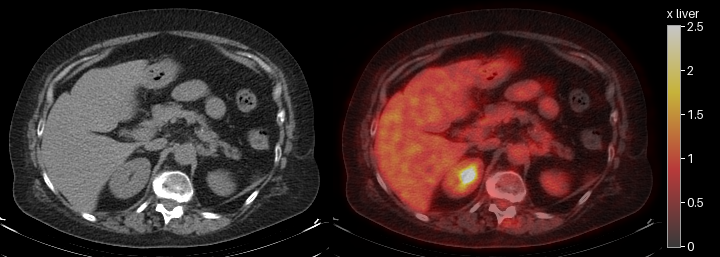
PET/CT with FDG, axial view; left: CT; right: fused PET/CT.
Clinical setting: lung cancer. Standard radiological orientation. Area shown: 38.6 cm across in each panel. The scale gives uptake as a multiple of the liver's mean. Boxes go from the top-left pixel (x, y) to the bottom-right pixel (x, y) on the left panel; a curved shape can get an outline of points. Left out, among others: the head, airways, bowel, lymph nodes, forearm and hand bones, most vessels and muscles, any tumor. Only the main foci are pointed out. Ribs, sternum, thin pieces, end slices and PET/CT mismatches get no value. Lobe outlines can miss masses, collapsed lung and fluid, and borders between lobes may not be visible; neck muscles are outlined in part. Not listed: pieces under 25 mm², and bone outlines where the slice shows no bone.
The slice passes through the abdomen.
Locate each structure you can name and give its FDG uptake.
Left adrenal gland: (199, 146) to (217, 156). Right adrenal gland at (137, 150) to (144, 152). Left kidney: (206, 171) to (233, 195). The right kidney is at (109, 158) to (150, 198), mean uptake 1.5 times the liver's. Liver, (41, 59) to (146, 211), here 1.0 times the whole liver's mean. Pancreas, outline (172, 103) (203, 117) (205, 125) (216, 134) (217, 139) (236, 148) (239, 157) (227, 156) (222, 145) (210, 145) (201, 133) (198, 121) (188, 122) (183, 117) (177, 117) (165, 121) (152, 131) (146, 125) (152, 117) (151, 108) (155, 104), mean uptake 0.7 times the liver's. The stomach is at (140, 58) to (180, 89), mean uptake 0.8 times the liver's. Aorta, (174, 143) to (195, 165), mean uptake 0.9 times the liver's. Inferior vena cava: (144, 137) to (167, 151). Portal and splenic vein at (131, 127) to (153, 139). Left deep back muscles, (170, 215) to (221, 234), mean uptake 0.5 times the liver's. Right deep back muscles (110, 214) to (160, 230): mean uptake 0.4 times the liver's. The vertebrae (parts of two levels) are at (160, 172) to (192, 200) and (155, 179) to (181, 201) and (156, 204) to (180, 223) and (176, 207) to (181, 213). Right ribs at (37, 121) to (43, 135) and (43, 173) to (53, 190) and (137, 202) to (147, 212) and (82, 213) to (95, 220). Left ribs: (277, 112) to (283, 122) and (275, 145) to (280, 161) and (246, 191) to (257, 204) and (202, 213) to (219, 217).
On PET there is increased uptake at (128, 167) to (142, 183), in or next to the right kidney (peak over 2.5 x liver, where the scale ends).